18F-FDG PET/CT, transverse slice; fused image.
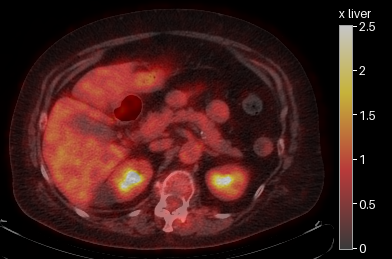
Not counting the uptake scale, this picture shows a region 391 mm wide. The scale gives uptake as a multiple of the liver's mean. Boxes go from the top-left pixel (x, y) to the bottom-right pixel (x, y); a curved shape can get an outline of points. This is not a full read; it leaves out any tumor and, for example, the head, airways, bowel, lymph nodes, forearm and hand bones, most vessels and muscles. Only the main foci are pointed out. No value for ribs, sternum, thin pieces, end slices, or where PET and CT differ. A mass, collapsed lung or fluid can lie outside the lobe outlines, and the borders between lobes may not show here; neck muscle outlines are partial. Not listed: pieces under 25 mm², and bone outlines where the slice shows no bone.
Abdomen.
The left adrenal is at (205, 150) to (217, 155). Gallbladder: (100, 133) to (105, 137). The left kidney is at (205, 165) to (247, 200), about 1.5 x liver. Right kidney (95, 160) to (152, 205): about 1.0 x liver. Liver, (42, 63) to (137, 208), mean uptake on this slice 1.0 times the whole liver's mean. Pancreas outline (164, 106) (168, 106) (174, 113) (192, 109) (205, 115) (214, 124) (219, 136) (228, 139) (231, 146) (237, 148) (242, 155) (229, 155) (215, 150) (203, 140) (202, 130) (188, 121) (171, 121) (165, 125) (161, 135) (143, 140) (138, 132) (147, 114) (156, 113): about 0.7 x liver. The stomach with its contents is at (124, 70) to (164, 95), about 1.0 x liver. Aorta (179, 141) to (201, 163): about 0.8 x liver. The IVC is at (150, 139) to (169, 150). Left paraspinal muscles, (175, 215) to (221, 235), about 0.5 x liver. The right paraspinal muscles are at (112, 215) to (159, 232), about 0.3 x liver. Vertebrae (parts of two levels), (155, 171) to (193, 221) and (157, 209) to (180, 232), about 0.8 x liver. The right ribs are at (39, 114) to (46, 128) and (41, 165) to (48, 180) and (75, 208) to (88, 218) and (129, 210) to (139, 215). Left ribs at (278, 140) to (283, 154) and (254, 185) to (263, 198) and (215, 214) to (229, 218).
Increased uptake in or close to the left kidney lies at (216, 176) to (231, 184); peak above the display maximum of 2.5 x liver. On PET there is increased uptake at (121, 171) to (140, 188), in or next to the right kidney (peak above the display maximum of 2.5 x liver).